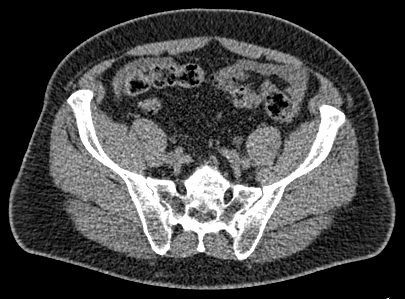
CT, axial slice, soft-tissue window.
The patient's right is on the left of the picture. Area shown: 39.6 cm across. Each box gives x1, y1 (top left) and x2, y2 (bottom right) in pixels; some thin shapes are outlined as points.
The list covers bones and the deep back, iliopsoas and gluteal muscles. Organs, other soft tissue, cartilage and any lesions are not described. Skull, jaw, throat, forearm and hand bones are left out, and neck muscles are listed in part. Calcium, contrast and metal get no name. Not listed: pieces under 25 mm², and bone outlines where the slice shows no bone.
Pelvis.
[{"structure": "left ilium", "location": "outline 321,105 334,106 343,114 343,122 334,134 328,153 319,164 283,188 254,249 245,258 238,258 233,242 240,230 240,217 263,196 264,186 291,173 315,147 323,132"}, {"structure": "right ilium", "location": "outline 78,90 92,93 89,113 95,136 103,149 119,165 148,179 146,185 162,207 169,230 165,252 152,249 123,177 95,158 81,139 75,113 67,101"}, {"structure": "sacrum", "location": "x1=147 y1=165 x2=260 y2=249"}, {"structure": "left deep back muscles", "location": "x1=206 y1=234 x2=229 y2=256"}, {"structure": "right deep back muscles", "location": "x1=172 y1=233 x2=195 y2=255"}, {"structure": "left gluteus maximus", "location": "x1=260 y1=217 x2=329 y2=259"}, {"structure": "right gluteus maximus", "location": "x1=64 y1=200 x2=146 y2=256"}, {"structure": "left gluteus medius", "location": "x1=269 y1=136 x2=356 y2=227"}, {"structure": "right gluteus medius", "location": "x1=49 y1=134 x2=134 y2=216"}, {"structure": "left gluteus minimus", "location": "x1=307 y1=159 x2=329 y2=176"}, {"structure": "right gluteus minimus", "location": "outline 67,113 72,117 78,136 88,152 111,171 114,178 99,172 78,155 67,133 64,121"}, {"structure": "left iliopsoas", "location": "x1=246 y1=116 x2=322 y2=182"}, {"structure": "right iliopsoas", "location": "x1=92 y1=111 x2=166 y2=172"}]